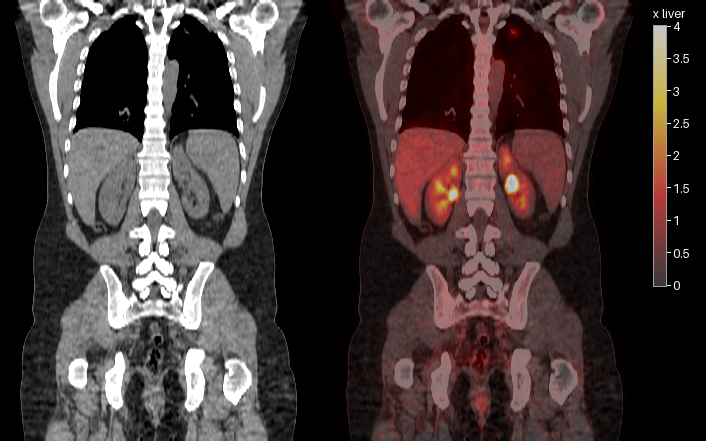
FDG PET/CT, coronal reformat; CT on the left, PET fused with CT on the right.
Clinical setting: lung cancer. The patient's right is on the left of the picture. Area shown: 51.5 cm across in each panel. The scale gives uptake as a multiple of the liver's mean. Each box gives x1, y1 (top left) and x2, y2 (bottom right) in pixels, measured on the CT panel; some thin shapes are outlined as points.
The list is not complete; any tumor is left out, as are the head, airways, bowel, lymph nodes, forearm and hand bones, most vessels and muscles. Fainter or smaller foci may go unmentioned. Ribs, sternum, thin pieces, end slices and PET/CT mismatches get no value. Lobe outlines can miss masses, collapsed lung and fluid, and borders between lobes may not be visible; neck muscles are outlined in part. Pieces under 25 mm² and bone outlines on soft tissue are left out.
The plane lies in the back part of the trunk.
The left kidney is at x1=173 y1=147 x2=209 y2=218, about 1.1 x liver. Right kidney, x1=99 y1=160 x2=134 y2=224, about 1.6 x liver. The liver is at x1=68 y1=128 x2=137 y2=224, here 1.1 times the whole liver's mean. Lower lobe of the left lung, x1=168 y1=53 x2=238 y2=137, about 0.3 x liver. The lower lobe of the right lung is at x1=74 y1=59 x2=147 y2=140, about 0.3 x liver. Upper lobe of the left lung x1=168 y1=16 x2=230 y2=83: about 0.3 x liver. The upper lobe of the right lung is at x1=85 y1=16 x2=147 y2=74, about 0.3 x liver. Spleen x1=187 y1=128 x2=239 y2=212: about 0.6 x liver. Aorta x1=163 y1=59 x2=178 y2=115: about 0.6 x liver. Left paraspinal muscles at x1=176 y1=256 x2=183 y2=262 and x1=170 y1=0 x2=175 y2=2. Right paraspinal muscles at x1=123 y1=253 x2=136 y2=277 and x1=136 y1=0 x2=150 y2=5. The right gluteus maximus is at x1=60 y1=303 x2=85 y2=362 and x1=78 y1=419 x2=84 y2=434, about 0.2 x liver. Left gluteus medius, x1=203 y1=272 x2=252 y2=356, about 0.2 x liver. The right gluteus medius is at x1=84 y1=272 x2=107 y2=331, about 0.3 x liver. Left psoas muscle, x1=170 y1=188 x2=188 y2=237, about 0.2 x liver. Right psoas muscle, x1=123 y1=191 x2=138 y2=230, about 0.4 x liver. Left iliac bone x1=182 y1=263 x2=213 y2=327: about 0.5 x liver. Left pelvic bone, x1=184 y1=350 x2=204 y2=412, about 0.4 x liver. Right iliac bone x1=100 y1=266 x2=127 y2=327: about 0.6 x liver. Right pelvic bone x1=105 y1=353 x2=124 y2=409: about 0.4 x liver. Sacrum, x1=124 y1=285 x2=183 y2=321 and x1=140 y1=288 x2=148 y2=296, about 0.6 x liver. Left clavicle at x1=217 y1=3 x2=235 y2=18 and x1=239 y1=0 x2=240 y2=5. The right clavicle is at x1=78 y1=0 x2=101 y2=15. Left femur, x1=223 y1=360 x2=251 y2=406, about 0.2 x liver. Right femur, x1=69 y1=360 x2=86 y2=387, about 0.2 x liver. The left humerus is at x1=251 y1=0 x2=277 y2=30, about 0.2 x liver. The right humerus is at x1=40 y1=0 x2=66 y2=27, about 0.2 x liver. The left scapula is at x1=230 y1=13 x2=265 y2=55 and x1=255 y1=88 x2=265 y2=118, about 0.3 x liver. Right scapula outline 83,9 85,9 88,16 86,24 83,27 78,27 74,33 69,34 59,59 56,102 60,118 55,118 50,99 50,75 55,68 58,53 55,52 53,46 52,28 53,25 60,25 67,13 82,13: about 0.4 x liver. The vertebrae (parts of 17 levels) are at x1=151 y1=0 x2=167 y2=8 and x1=134 y1=3 x2=153 y2=18 and x1=162 y1=3 x2=182 y2=18 and x1=146 y1=19 x2=169 y2=37 and x1=149 y1=38 x2=165 y2=52 and x1=149 y1=53 x2=164 y2=68 and x1=148 y1=66 x2=162 y2=80 and x1=147 y1=81 x2=161 y2=96 and x1=146 y1=97 x2=161 y2=108 and x1=145 y1=109 x2=162 y2=121 and x1=143 y1=122 x2=164 y2=137 and x1=140 y1=141 x2=167 y2=155 and x1=140 y1=160 x2=168 y2=174 and x1=139 y1=178 x2=169 y2=196 and x1=141 y1=200 x2=166 y2=215 and x1=130 y1=225 x2=150 y2=252 and x1=158 y1=225 x2=173 y2=240 and x1=139 y1=241 x2=143 y2=255 and x1=160 y1=244 x2=161 y2=252 and x1=163 y1=244 x2=168 y2=255 and x1=139 y1=253 x2=167 y2=274 and x1=169 y1=263 x2=172 y2=271 and x1=135 y1=272 x2=172 y2=290, about 0.7 x liver. Right ribs at x1=113 y1=9 x2=126 y2=18 and x1=137 y1=22 x2=142 y2=27 and x1=89 y1=28 x2=99 y2=40 and x1=146 y1=34 x2=148 y2=43 and x1=80 y1=47 x2=87 y2=58 and x1=78 y1=66 x2=83 y2=74 and x1=74 y1=81 x2=79 y2=90 and x1=73 y1=97 x2=78 y2=108 and x1=70 y1=119 x2=74 y2=130 and x1=66 y1=141 x2=69 y2=149 and x1=64 y1=166 x2=67 y2=177 and x1=68 y1=194 x2=71 y2=202. The left ribs are at x1=185 y1=9 x2=206 y2=21 and x1=171 y1=22 x2=178 y2=27 and x1=218 y1=31 x2=227 y2=43 and x1=227 y1=53 x2=233 y2=62 and x1=230 y1=69 x2=235 y2=77 and x1=234 y1=84 x2=239 y2=93 and x1=234 y1=100 x2=240 y2=112 and x1=237 y1=119 x2=242 y2=133 and x1=240 y1=144 x2=244 y2=159 and x1=241 y1=172 x2=245 y2=184 and x1=236 y1=197 x2=239 y2=205.
Increased uptake in or close to the left kidney lies at x1=179 y1=156 x2=183 y2=162, x1=179 y1=175 x2=193 y2=193 and x1=193 y1=197 x2=198 y2=205; brightest of these: peak above the display maximum of 4 x liver. Increased uptake in or close to the right kidney lies at x1=109 y1=178 x2=132 y2=209 and x1=125 y1=166 x2=130 y2=174; brightest of these: peak above the display maximum of 4 x liver.